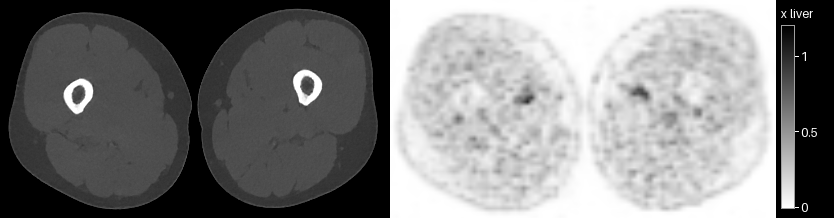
FDG PET/CT, transverse slice (bone window); left: CT; right: PET, darker meaning more uptake.
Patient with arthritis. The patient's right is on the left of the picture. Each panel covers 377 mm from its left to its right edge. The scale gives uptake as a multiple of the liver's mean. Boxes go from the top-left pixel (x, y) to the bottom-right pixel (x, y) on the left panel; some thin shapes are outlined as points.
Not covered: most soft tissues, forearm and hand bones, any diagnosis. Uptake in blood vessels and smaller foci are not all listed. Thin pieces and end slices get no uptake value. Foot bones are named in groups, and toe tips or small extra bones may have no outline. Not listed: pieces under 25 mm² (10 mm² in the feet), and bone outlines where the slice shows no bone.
Thigh level.
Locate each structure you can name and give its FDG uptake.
Outlined structures:
Left femur: (293, 67) to (323, 104); mean uptake 0.1 times the liver's
Right femur: (63, 76) to (94, 114); mean uptake 0.1 times the liver's